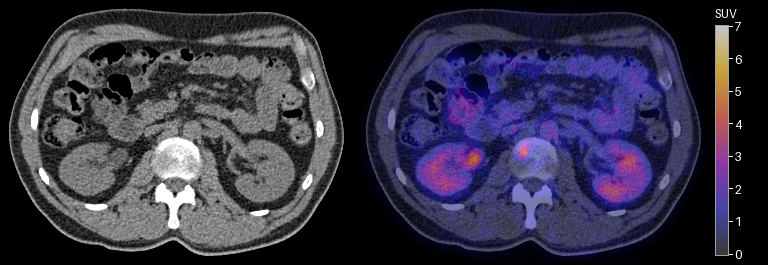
FDG PET/CT, axial view; CT on the left, PET fused with CT on the right.
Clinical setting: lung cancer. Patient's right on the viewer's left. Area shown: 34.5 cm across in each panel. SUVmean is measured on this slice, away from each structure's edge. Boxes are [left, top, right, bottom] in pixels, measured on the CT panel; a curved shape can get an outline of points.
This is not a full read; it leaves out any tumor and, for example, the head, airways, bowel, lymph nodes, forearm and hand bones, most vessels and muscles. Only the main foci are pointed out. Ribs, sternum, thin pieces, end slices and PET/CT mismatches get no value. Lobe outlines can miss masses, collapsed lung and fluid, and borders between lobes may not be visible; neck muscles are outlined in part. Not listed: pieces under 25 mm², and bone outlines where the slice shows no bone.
Abdomen.
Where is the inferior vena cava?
At [144, 125, 158, 135].
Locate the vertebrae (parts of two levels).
At [157, 138, 199, 161] and [165, 165, 193, 178] and [154, 184, 164, 203] and [185, 185, 195, 204] and [160, 190, 187, 227].
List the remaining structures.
Right kidney: [59, 143, 114, 195]; SUVmean 2.6
Left kidney: [235, 140, 294, 202]; SUVmean 2.7
Right ribs: [32, 109, 37, 127] and [39, 168, 47, 182] and [85, 205, 106, 208]
Right psoas: [132, 154, 149, 184]; SUVmean 0.7
Right deep back muscles: [85, 197, 166, 236]; SUVmean 0.5
Left psoas: [204, 151, 218, 187]; SUVmean 0.5
Left deep back muscles: [181, 199, 255, 241]; SUVmean 0.5
Pancreas: [138, 100, 175, 122]; SUVmean 1.5
Left ribs: [302, 74, 314, 87] and [316, 122, 321, 135] and [304, 174, 311, 187] and [252, 209, 268, 215]
Aorta: [182, 120, 201, 138]; SUVmean 1.9
Increased uptake in or close to the right kidney lies at [112, 155, 120, 163]; peak SUV 4.9 in this picture.